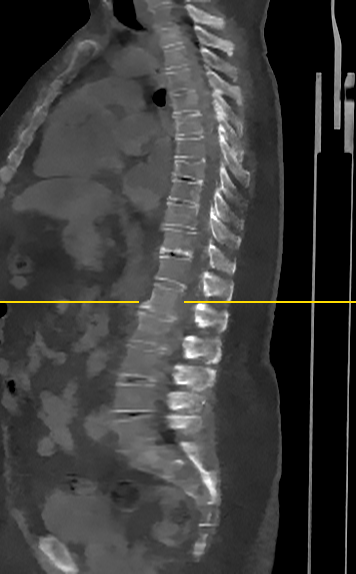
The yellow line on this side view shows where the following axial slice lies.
The line crosses the L1 vertebral body.
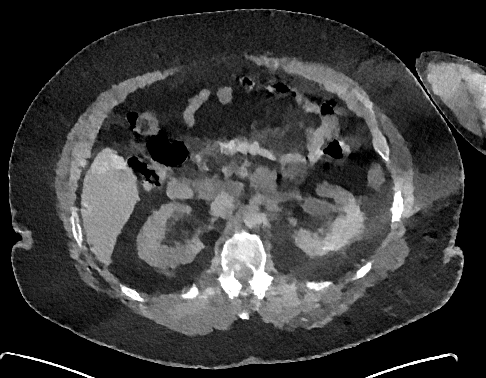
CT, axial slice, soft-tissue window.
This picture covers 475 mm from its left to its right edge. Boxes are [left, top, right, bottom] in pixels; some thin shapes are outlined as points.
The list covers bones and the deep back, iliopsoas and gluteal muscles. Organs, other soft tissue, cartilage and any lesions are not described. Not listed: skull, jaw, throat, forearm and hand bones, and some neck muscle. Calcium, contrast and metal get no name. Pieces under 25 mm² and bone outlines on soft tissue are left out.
Anatomy:
- Part of T12: [232, 289, 237, 294]
- L1 vertebra: [216, 229, 285, 296]
- Left 9th rib: [381, 149, 388, 160]
- Left 10th rib: [392, 192, 402, 220]
- Left 11th rib: [354, 263, 370, 279]
- Left 12th rib: [308, 283, 330, 289]
- Right 10th rib: [71, 209, 80, 246]
- Right 11th rib: [121, 286, 142, 300]
- Right 12th rib: [182, 287, 197, 297]
- Left deep back muscles: [254, 286, 328, 325]
- Right deep back muscles: [157, 290, 237, 331]
- Right psoas: [211, 261, 216, 271]